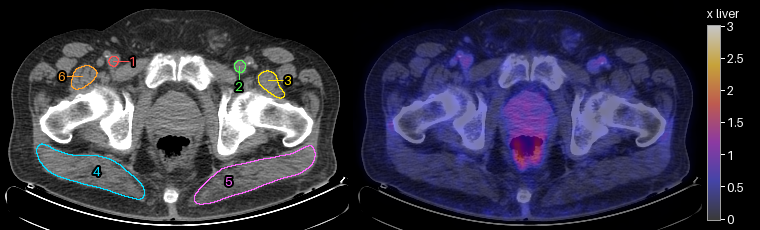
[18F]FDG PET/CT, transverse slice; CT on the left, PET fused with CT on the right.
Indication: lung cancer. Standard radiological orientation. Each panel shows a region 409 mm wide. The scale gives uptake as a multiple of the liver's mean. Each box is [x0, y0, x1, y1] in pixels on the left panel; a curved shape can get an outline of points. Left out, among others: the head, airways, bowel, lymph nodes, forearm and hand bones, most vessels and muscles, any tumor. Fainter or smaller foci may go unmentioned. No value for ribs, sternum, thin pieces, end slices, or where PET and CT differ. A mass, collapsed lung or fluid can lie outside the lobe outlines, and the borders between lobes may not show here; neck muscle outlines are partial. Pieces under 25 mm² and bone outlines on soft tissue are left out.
Pelvic level.
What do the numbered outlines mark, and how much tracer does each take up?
1: right femoral vein
2: left femoral vein
3: left iliopsoas muscle, about 0.3 x liver
4: right gluteus maximus, about 0.3 x liver
5: left gluteus maximus, about 0.3 x liver
6: right iliopsoas muscle, about 0.3 x liver
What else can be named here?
Left femoral artery: [246, 57, 253, 64]
Left acetabulum and ischium: [217, 95, 253, 155]; about 0.4 x liver
Left pubis: [177, 56, 211, 89]; about 0.4 x liver
Right acetabulum and ischium: [101, 95, 133, 149]; about 0.5 x liver
Right pubis: [145, 55, 175, 87]; about 0.4 x liver
Coccyx or lowest sacrum: [164, 189, 177, 202]
Left femur: [230, 91, 312, 146]; about 0.3 x liver
Right femur: [40, 88, 120, 143]; about 0.3 x liver